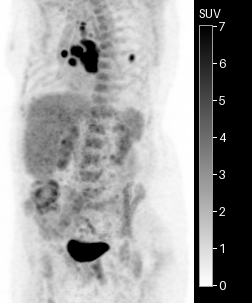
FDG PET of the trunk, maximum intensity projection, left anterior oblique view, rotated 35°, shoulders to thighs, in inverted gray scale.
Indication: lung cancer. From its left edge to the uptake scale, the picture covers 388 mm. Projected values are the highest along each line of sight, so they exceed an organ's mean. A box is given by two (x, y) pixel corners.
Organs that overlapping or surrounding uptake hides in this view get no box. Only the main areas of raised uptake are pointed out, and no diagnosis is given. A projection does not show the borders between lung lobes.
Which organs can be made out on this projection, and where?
The liver is at (18, 89)-(96, 185), around SUV 3.1 as projected. The spleen is at (108, 104)-(146, 143), around SUV 2.6 as projected. Left kidney (104, 119)-(137, 171): SUV up to 4.6 here. Right kidney (50, 119)-(83, 174): SUV up to 5.7 here. Bladder, (65, 238)-(111, 263), peak above the display maximum of SUV 7.
An area of increased uptake lies in the chest, right of the midline, covering (67, 25)-(101, 67); peak above the display maximum of SUV 7. There is a focus of increased uptake in the right lung field, in or next to the upper lobe of the right lung (peak above the display maximum of SUV 7), at (60, 49)-(68, 58). A focus of increased uptake lies in the left lung field, in or next to the lower lobe of the left lung, at (128, 54)-(135, 62); peak above the display maximum of SUV 7. A focus of increased uptake lies in the right lung field, in or next to the upper lobe of the right lung, at (80, 21)-(86, 25); SUV up to 6.1 here.
Further areas of uptake project over the abdomen or pelvis at (35, 197)-(57, 213), (33, 188)-(43, 198), (47, 179)-(59, 190), (49, 187)-(58, 196) and (92, 263)-(99, 272); highest among them: SUV up to 5.8 here.